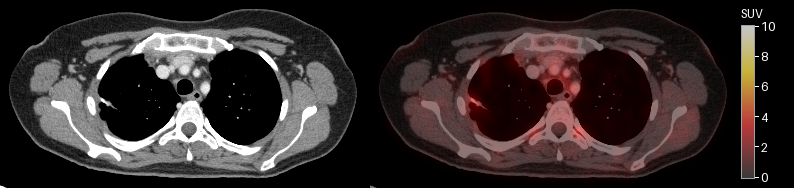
18F-FDG PET/CT, axial view; CT on the left, PET fused with CT on the right.
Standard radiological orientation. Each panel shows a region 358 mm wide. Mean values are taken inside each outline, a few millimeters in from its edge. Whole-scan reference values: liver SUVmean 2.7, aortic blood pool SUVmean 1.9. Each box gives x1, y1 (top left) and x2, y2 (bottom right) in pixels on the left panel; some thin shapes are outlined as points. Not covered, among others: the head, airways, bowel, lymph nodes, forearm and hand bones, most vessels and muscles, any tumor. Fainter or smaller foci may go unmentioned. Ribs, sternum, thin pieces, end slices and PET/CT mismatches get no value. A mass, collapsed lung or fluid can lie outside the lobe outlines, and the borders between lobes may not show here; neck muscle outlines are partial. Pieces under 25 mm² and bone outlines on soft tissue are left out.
Chest.
Left upper lobe, x1=201 y1=49 x2=281 y2=145, SUVmean 0.6, well below the liver. Right upper lobe x1=99 y1=56 x2=178 y2=140: SUVmean 0.6, well below the liver. Left deep back muscles x1=192 y1=143 x2=218 y2=160: SUVmean 1.0. The right deep back muscles are at x1=155 y1=141 x2=184 y2=159, SUVmean 0.9. Left scapula at outline 310,106 314,106 316,110 304,121 300,134 289,146 275,157 274,163 271,167 263,169 261,167 263,162 286,147 296,136 300,129 302,113 307,107. Right scapula at outline 54,100 67,104 73,125 85,138 97,145 112,147 119,154 119,158 108,152 90,155 87,144 71,126 66,114 52,104. The sternum is at x1=159 y1=33 x2=211 y2=51. The vertebrae (parts of two levels) are at outline 187,103 197,104 203,118 201,128 214,138 217,148 204,140 187,142 177,137 159,143 161,136 175,129 176,116 and x1=187 y1=153 x2=191 y2=159. The right ribs are at x1=135 y1=43 x2=143 y2=51 and x1=98 y1=58 x2=109 y2=77 and x1=87 y1=96 x2=94 y2=112 and outline 172,118 173,125 157,139 132,151 118,148 108,142 104,135 106,133 125,143 144,144 148,143 148,138. The left ribs are at x1=221 y1=40 x2=231 y2=48 and x1=258 y1=49 x2=277 y2=68 and x1=281 y1=100 x2=288 y2=117 and outline 205,119 225,140 238,146 260,148 251,154 242,154 220,145 205,128.